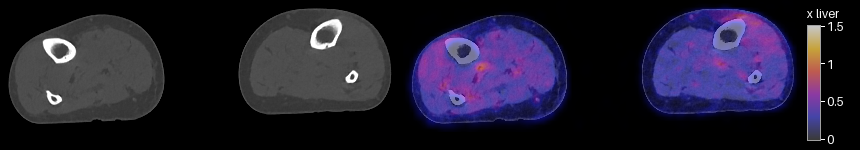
[18F]FDG PET/CT, axial view (bone window); CT on the left, PET fused with CT on the right.
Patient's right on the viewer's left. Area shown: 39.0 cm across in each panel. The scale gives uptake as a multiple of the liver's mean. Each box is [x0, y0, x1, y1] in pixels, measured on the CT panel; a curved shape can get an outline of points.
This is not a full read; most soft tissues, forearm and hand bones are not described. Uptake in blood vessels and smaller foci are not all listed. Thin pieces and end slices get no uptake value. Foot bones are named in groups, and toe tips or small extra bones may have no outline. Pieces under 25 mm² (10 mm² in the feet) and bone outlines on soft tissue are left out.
Lower legs.
Anatomy and uptake:
- Left fibula: [346, 69, 357, 82]
- Right fibula: [45, 91, 61, 103]
- Left tibia: [309, 18, 342, 50]; mean uptake 0.1 times the liver's
- Right tibia: [42, 37, 76, 63]; mean uptake 0.1 times the liver's